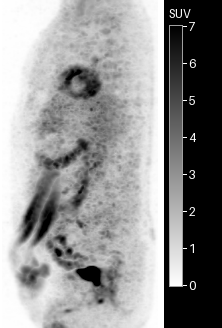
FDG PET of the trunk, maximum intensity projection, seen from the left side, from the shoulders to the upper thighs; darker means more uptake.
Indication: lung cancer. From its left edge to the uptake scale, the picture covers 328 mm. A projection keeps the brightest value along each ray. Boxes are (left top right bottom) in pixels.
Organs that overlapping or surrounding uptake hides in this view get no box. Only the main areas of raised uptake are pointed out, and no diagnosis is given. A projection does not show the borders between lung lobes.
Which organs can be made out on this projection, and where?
The heart is at (43 57 104 102), peak above SUV 7, the top of the scale. Liver (27 86 132 160): projected value about SUV 3.2. The urinary bladder is at (69 263 117 300), peak above SUV 7, the top of the scale. Kidney region, (67 133 115 198), peak SUV 5.9 in this picture.
An area of increased uptake lies at the levels from the abdomen down to the pelvis, covering (20 171 57 241); peak above SUV 7, the top of the scale. There is a focus of increased uptake at the level of the pelvis (peak SUV 6.2 in this picture), at (27 269 40 284). A focus of increased uptake lies at the level of the pelvis, at (21 267 31 283); peak SUV 4.9 in this picture. Focal uptake at the level of the chest, at (91 56 101 69): peak SUV 4.6 in this picture.
Further areas of uptake project over the abdomen or pelvis at (42 138 80 169), (68 169 89 211), (52 252 80 270), (52 234 66 245), (81 154 90 167) and (53 246 64 257); highest among them: peak above SUV 7, the top of the scale.